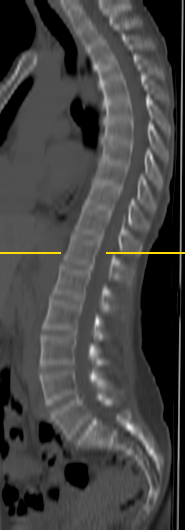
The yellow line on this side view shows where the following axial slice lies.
The line crosses the T12 vertebral body.
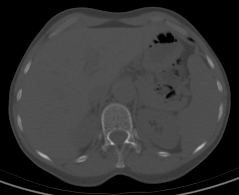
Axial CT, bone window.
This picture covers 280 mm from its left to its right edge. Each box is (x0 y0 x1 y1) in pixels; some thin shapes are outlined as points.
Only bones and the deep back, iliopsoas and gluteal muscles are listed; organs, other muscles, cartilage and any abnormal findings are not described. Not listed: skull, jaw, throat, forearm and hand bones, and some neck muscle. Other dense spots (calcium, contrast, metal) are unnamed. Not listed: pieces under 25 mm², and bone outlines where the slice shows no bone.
On this slice:
Part of T11: (116 152 123 167)
T12 vertebra: (101 103 140 152)
Left 7th rib: (206 55 213 67)
Left 8th rib: (217 82 221 91)
Left 9th rib: (218 105 222 119)
Left 10th rib: (194 143 205 152)
Left 11th rib: (158 152 168 156)
Left 12th rib: (133 131 138 137)
Right 7th rib: (24 61 30 73)
Right 8th rib: (17 90 21 100)
Right 9th rib: (18 116 21 129)
Right 10th rib: (37 151 50 160)
Right 11th rib: (76 156 87 161)
Right 12th rib: (99 130 102 138)
Left deep back muscles: (127 150 175 172)
Right deep back muscles: (69 153 115 174)